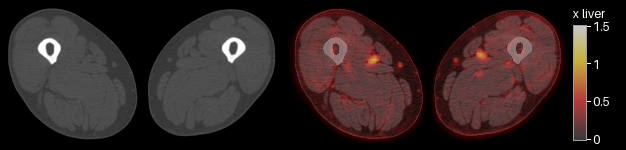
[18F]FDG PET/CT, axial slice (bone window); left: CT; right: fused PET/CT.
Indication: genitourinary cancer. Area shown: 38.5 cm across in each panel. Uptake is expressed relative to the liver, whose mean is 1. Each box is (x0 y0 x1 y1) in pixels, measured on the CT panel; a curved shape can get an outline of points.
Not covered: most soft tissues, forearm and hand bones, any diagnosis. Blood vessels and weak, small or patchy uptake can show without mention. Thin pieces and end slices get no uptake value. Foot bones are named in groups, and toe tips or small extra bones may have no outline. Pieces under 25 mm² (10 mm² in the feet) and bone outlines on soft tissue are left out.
Thigh level.
[{"structure": "left femur", "location": "(221 36 245 63)", "uptake": "about 0.1 x liver"}, {"structure": "right femur", "location": "(37 37 61 64)", "uptake": "about 0.2 x liver"}]